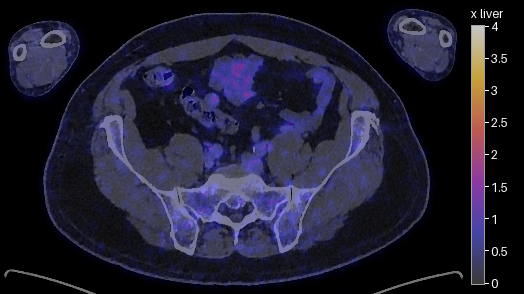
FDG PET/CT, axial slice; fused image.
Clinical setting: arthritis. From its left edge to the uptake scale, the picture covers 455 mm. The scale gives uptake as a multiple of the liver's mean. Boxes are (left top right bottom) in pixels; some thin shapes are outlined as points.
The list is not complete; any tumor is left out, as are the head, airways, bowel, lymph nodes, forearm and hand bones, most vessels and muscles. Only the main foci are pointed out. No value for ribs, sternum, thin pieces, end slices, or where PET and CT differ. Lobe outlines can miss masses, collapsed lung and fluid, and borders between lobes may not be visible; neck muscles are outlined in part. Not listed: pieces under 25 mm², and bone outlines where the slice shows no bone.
Pelvis.
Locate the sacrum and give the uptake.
At (178 173 290 240); mean uptake 0.5 times the liver's.
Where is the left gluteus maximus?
At (303 222 341 246).
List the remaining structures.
Right ilium: outline 108,115 121,116 122,146 134,166 160,190 176,187 177,203 197,225 191,255 174,246 162,201 109,147 105,129 100,126; mean uptake 0.5 times the liver's
Left iliac artery: (253 143 266 155)
Right iliac artery: (210 143 221 156)
Left iliopsoas: (267 116 350 184); mean uptake 0.2 times the liver's
Right iliac vein: (203 153 215 167)
Right deep back muscles: (200 228 230 255); mean uptake 0.2 times the liver's
Right gluteus maximus: outline 126,219 166,236 169,246 159,247 146,241; mean uptake 0.2 times the liver's
Left deep back muscles: (240 227 272 255); mean uptake 0.3 times the liver's
Left iliac vein: (242 153 264 173); mean uptake 0.8 times the liver's
Left ilium: outline 354,110 374,113 379,128 371,129 362,151 338,167 311,198 300,224 297,243 280,252 274,227 281,211 292,200 292,187 316,187 330,168 346,155; mean uptake 0.6 times the liver's
Left gluteus medius: (307 136 381 226); mean uptake 0.3 times the liver's
Right iliopsoas: (125 125 201 187); mean uptake 0.2 times the liver's
Right gluteus medius: (93 143 167 227); mean uptake 0.2 times the liver's